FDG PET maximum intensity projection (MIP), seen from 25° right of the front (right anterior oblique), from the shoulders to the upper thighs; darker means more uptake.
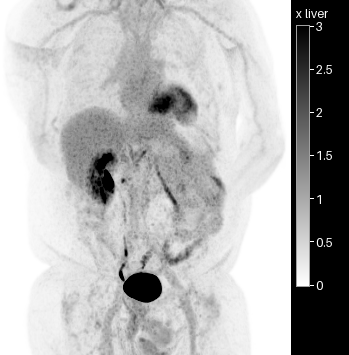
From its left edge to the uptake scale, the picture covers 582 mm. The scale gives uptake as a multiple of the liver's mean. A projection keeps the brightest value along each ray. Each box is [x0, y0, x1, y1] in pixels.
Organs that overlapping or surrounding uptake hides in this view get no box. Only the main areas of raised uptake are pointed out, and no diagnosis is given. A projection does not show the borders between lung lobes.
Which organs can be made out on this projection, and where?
From top to bottom:
Heart: [118, 69, 201, 123]; peak above the display maximum of 3 x liver
Liver: [61, 108, 182, 193]; around 1.3 on the scale as projected
Right kidney: [80, 144, 122, 207]; peak above the display maximum of 3 x liver
Left kidney: [164, 168, 188, 202]; up to 2.8 x liver
Bladder: [122, 271, 163, 308]; peak above the display maximum of 3 x liver
Further areas of uptake project over the abdomen or pelvis at [118, 263, 125, 281]; peak above the display maximum of 3 x liver.